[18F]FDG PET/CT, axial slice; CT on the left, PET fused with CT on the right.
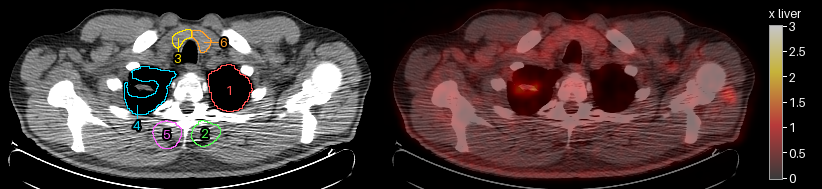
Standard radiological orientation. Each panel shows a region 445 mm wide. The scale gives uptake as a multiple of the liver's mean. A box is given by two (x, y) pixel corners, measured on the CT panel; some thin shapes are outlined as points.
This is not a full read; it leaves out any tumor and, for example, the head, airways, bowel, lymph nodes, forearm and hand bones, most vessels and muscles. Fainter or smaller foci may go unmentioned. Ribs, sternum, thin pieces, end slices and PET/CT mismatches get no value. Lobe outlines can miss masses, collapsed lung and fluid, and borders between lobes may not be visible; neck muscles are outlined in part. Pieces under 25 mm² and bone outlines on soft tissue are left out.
Lower neck and top of the chest.
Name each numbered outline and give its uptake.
1: left upper lobe, mean uptake 0.2 times the liver's
2: left deep back muscles, mean uptake 0.4 times the liver's
3: right thyroid lobe
4: right upper lobe, mean uptake 0.4 times the liver's
5: right deep back muscles, mean uptake 0.3 times the liver's
6: left thyroid lobe, mean uptake 0.7 times the liver's
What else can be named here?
Left clavicle: (223, 30)-(249, 53); mean uptake 0.3 times the liver's
Right clavicle: (133, 31)-(156, 53); mean uptake 0.5 times the liver's
Left humerus: (309, 63)-(341, 98); mean uptake 0.3 times the liver's
Left scapula: (285, 79)-(328, 142); mean uptake 0.4 times the liver's
Right scapula: outline (62, 81) (73, 85) (75, 93) (90, 107) (91, 115) (103, 124) (89, 122) (82, 127) (83, 150) (80, 151) (72, 147) (73, 137) (67, 124) (67, 110) (48, 101) (50, 90); mean uptake 0.5 times the liver's
Vertebrae (parts of three levels): (188, 74)-(195, 77) and (174, 79)-(202, 100) and outline (174, 103) (178, 104) (183, 115) (191, 114) (195, 105) (200, 104) (216, 121) (196, 118) (197, 122) (188, 128) (185, 136) (177, 119) (161, 116); mean uptake 0.7 times the liver's
Right ribs: (127, 62)-(138, 70) and (107, 79)-(121, 90) and (156, 98)-(172, 112) and (111, 107)-(128, 118)
Left ribs: (241, 66)-(251, 75) and (203, 84)-(206, 92) and (251, 89)-(264, 100) and (208, 107)-(250, 122)